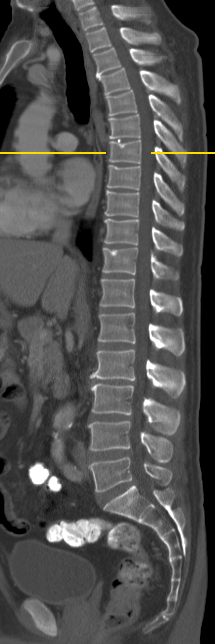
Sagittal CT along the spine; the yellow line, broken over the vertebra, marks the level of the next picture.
The slice is at T7.
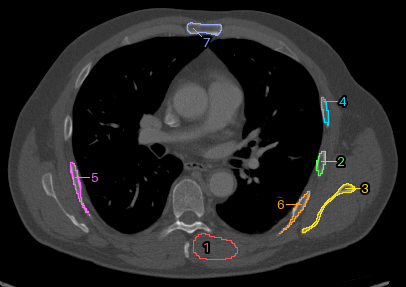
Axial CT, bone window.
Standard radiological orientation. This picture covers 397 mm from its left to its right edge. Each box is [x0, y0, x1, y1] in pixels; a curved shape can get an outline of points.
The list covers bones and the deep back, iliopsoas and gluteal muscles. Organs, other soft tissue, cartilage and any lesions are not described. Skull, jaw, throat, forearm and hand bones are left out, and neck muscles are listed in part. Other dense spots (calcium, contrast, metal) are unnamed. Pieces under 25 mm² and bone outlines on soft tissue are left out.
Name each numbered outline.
1: left paraspinal muscles
2: left rib 6
3: left scapula
4: left rib 5
5: right rib 7
6: left rib 7
7: sternum
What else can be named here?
Part of T6: [184, 242, 188, 256]
T7: [173, 179, 204, 217] and outline 177,219 187,225 199,221 210,229 208,231 196,229 190,233 174,229 162,237 161,232
Left rib 4: [286, 48, 295, 58]
Right rib 5: [75, 62, 91, 85]
Right rib 6: [64, 116, 71, 139]
Right scapula: outline 48,173 52,176 53,189 62,207 77,221 83,223 87,231 74,224 56,200 46,193 41,180
Right paraspinal muscles: [139, 233, 183, 261]